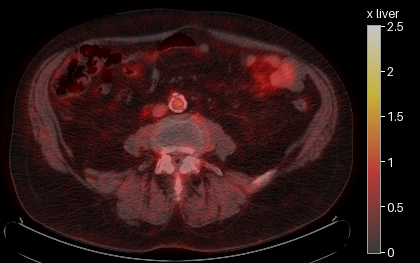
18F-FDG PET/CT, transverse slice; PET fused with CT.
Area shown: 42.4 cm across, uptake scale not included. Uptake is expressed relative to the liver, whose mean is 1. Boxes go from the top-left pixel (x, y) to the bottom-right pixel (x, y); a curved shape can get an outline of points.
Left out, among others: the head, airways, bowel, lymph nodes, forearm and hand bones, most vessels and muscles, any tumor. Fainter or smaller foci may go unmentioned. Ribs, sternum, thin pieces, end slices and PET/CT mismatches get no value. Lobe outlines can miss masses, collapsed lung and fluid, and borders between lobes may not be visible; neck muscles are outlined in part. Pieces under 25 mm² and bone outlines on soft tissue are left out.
Level of the iliac crests.
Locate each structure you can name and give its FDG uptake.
Outlined structures:
Aorta: (168, 93) to (185, 111); about 1.0 x liver
IVC: (152, 103) to (166, 117)
Left paraspinal muscles: (185, 176) to (243, 223); about 0.3 x liver
Right paraspinal muscles: (118, 175) to (172, 221); about 0.3 x liver
Left psoas muscle: (211, 124) to (232, 158); about 0.3 x liver
Right psoas muscle: (128, 126) to (150, 154); about 0.4 x liver
Left iliac bone: (255, 171) to (272, 182)
Vertebrae (parts of two levels): (183, 148) to (192, 153) and (165, 149) to (171, 152) and (155, 155) to (169, 173) and (184, 156) to (199, 173) and (162, 163) to (173, 173) and (180, 163) to (190, 173) and (207, 165) to (221, 174) and (175, 178) to (181, 192)